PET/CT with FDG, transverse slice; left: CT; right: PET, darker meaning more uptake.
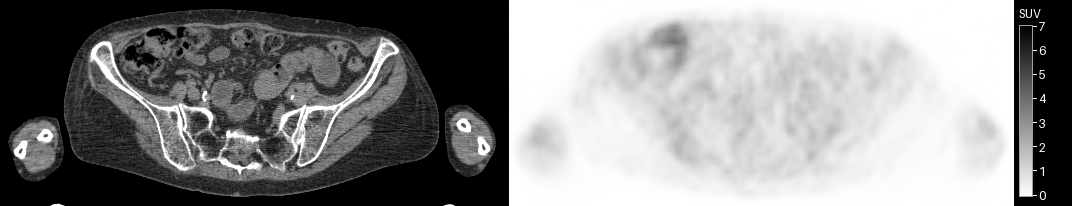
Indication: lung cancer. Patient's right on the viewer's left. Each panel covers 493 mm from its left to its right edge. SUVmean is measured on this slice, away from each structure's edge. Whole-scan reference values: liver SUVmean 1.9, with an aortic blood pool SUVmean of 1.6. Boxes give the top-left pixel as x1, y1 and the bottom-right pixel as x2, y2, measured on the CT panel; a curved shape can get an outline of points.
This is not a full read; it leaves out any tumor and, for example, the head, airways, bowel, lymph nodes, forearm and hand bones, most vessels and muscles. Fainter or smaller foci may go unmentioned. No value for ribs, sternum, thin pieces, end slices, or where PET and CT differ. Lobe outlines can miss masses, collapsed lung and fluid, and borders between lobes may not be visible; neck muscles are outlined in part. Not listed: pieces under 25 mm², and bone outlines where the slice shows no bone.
Pelvic level.
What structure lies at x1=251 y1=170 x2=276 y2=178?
Left deep back muscles.
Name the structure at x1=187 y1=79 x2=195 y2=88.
Right iliac artery.
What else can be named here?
Left gluteus medius: outline 397,65 403,69 404,83 395,100 381,111 360,118 330,140 337,119 354,105 375,95; SUVmean 0.8
Left gluteus minimus: x1=357 y1=69 x2=384 y2=100
Right deep back muscles: x1=200 y1=162 x2=235 y2=178; SUVmean 0.9
Sacrum: x1=180 y1=105 x2=302 y2=174; SUVmean 1.0
Right iliac vein: x1=188 y1=87 x2=199 y2=98
Right ilium: outline 103,39 112,42 116,68 137,93 153,104 181,105 182,135 193,159 192,168 179,169 165,157 156,119 150,110 106,77 91,55 94,45; SUVmean 1.5
Left iliac vein: x1=293 y1=93 x2=306 y2=104
Left gluteus maximus: outline 365,122 372,125 369,135 332,165 312,174 294,175 312,167 331,145; SUVmean 0.7
Right gluteus medius: outline 96,78 112,84 149,115 158,138 148,137 102,94 97,89; SUVmean 0.8
Right iliopsoas: x1=140 y1=82 x2=189 y2=104; SUVmean 1.4
Left iliopsoas: x1=297 y1=76 x2=364 y2=103; SUVmean 1.3
Left ilium: outline 380,39 389,39 398,51 388,55 379,65 369,88 339,110 319,154 309,163 297,165 296,136 303,107 338,104 347,98 364,81; SUVmean 1.4
Right gluteus maximus: x1=134 y1=132 x2=161 y2=160; SUVmean 0.5